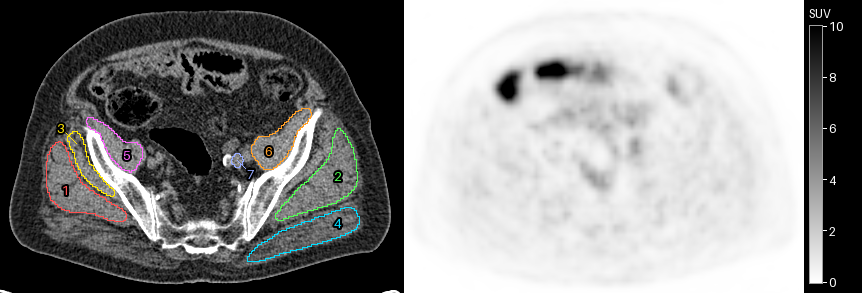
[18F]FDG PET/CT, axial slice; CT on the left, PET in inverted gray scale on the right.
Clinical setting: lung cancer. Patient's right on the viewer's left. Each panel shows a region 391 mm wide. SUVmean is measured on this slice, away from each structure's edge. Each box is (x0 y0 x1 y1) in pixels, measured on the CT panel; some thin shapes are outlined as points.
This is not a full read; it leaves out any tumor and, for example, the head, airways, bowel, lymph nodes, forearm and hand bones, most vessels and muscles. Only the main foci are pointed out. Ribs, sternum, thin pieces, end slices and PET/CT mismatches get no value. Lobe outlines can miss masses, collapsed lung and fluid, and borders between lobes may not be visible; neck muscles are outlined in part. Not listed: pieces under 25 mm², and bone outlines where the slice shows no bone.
Pelvic level.
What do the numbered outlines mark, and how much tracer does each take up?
1: right gluteus medius, mean SUV 1.0
2: left gluteus medius, mean SUV 1.1
3: right gluteus minimus, mean SUV 0.9
4: left gluteus maximus, mean SUV 0.8
5: right iliopsoas muscle, mean SUV 0.9
6: left iliopsoas muscle, mean SUV 0.9
7: left iliac vein
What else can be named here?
Left iliac artery: (243 150 251 161)
Right iliac artery: (147 156 156 167)
Right iliac vein: (155 154 162 163)
Left paraspinal muscles: (217 251 230 261)
Right paraspinal muscles: (171 250 183 257)
Right gluteus maximus: (43 210 156 264); mean SUV 0.7
Left gluteus minimus: outline 324,119 334,127 327,153 310,175 291,186 292,177 311,155 315,125; mean SUV 0.9
Left iliac bone: outline 317,110 320,113 314,122 307,160 283,185 265,220 247,240 246,210 252,187 258,177 276,168 289,155 298,131; mean SUV 1.1
Right iliac bone: outline 86,128 99,134 111,161 136,177 140,186 150,194 154,216 154,233 151,235 144,232 120,194 98,172 90,156; mean SUV 1.2
Sacrum: outline 249,187 250,198 245,208 246,238 240,238 234,249 220,244 211,253 191,253 183,244 163,247 163,239 157,238 152,196 157,197 157,206 174,227 200,221 213,221 218,227 226,227 234,220 238,201; mean SUV 0.9
There is also increased uptake at (91 70 117 103) (peak above the display maximum of SUV 10), outside the named organs. Uptake is also increased at (130 59 181 81) and (187 64 201 80) (highest among them: peak above the display maximum of SUV 10).